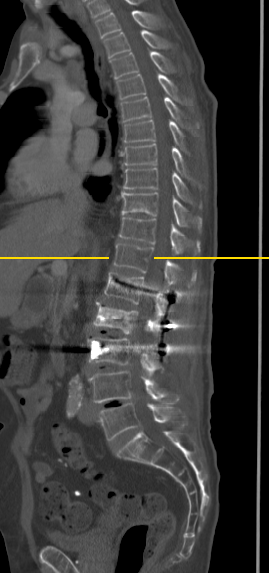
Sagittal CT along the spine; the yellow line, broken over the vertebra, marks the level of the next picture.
The slice is at T12.
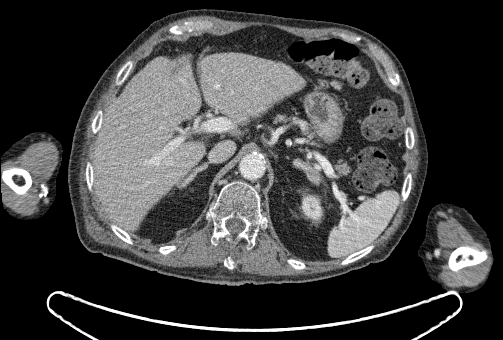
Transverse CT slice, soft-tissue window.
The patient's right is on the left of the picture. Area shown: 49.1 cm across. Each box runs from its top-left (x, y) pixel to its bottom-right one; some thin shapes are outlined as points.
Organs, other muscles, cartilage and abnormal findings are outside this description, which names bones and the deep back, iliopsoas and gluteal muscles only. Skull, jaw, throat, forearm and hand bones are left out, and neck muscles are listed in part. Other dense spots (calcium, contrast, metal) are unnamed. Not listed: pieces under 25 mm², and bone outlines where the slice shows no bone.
| Structure | Location |
|---|---|
| part of T11 | (224, 258) to (233, 268) |
| T12 vertebra | (211, 181) to (260, 248) |
| left 8th rib | (406, 129) to (413, 147) |
| left 9th rib | (402, 175) to (410, 197) |
| left 10th rib | (343, 247) to (371, 263) |
| left 11th rib | (289, 260) to (304, 268) |
| left 12th rib | (261, 218) to (266, 227) |
| right 7th rib | (116, 62) to (132, 83) |
| right 8th rib | (93, 112) to (102, 131) |
| right 9th rib | (87, 164) to (92, 186) |
| right 10th rib | (113, 226) to (130, 242) |
| right 11th rib | (160, 246) to (173, 252) |
| left humerus | (449, 246) to (485, 270) |
| right humerus | (3, 168) to (31, 194) |
| left deep back muscles | (238, 243) to (288, 272) |
| right deep back muscles | (171, 235) to (225, 263) |